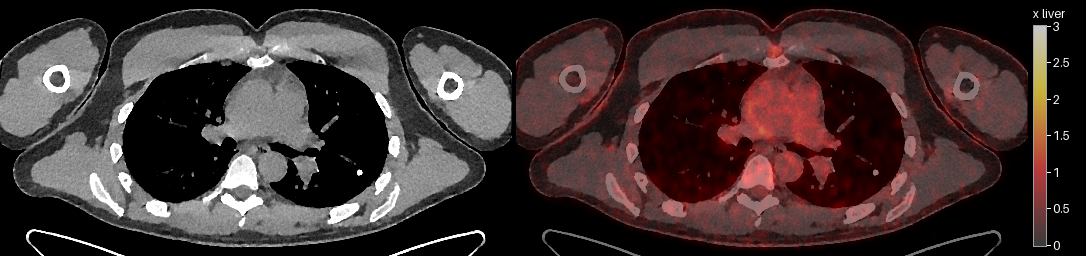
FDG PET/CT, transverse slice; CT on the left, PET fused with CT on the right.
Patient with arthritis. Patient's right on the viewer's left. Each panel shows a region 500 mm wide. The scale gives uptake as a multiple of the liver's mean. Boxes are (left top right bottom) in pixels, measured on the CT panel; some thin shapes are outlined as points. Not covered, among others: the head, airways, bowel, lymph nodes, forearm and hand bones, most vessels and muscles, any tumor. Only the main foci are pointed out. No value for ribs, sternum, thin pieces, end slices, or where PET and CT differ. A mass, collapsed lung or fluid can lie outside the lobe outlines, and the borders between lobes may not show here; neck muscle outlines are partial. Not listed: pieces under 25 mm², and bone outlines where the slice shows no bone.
The slice passes through the chest.
The left lower lobe is at (270 162 369 207), mean uptake 0.4 times the liver's. Right lower lobe, (123 147 234 202), mean uptake 0.3 times the liver's. The left upper lobe is at (288 59 389 184), mean uptake 0.2 times the liver's. Right upper lobe, (123 62 249 152), mean uptake 0.2 times the liver's. The aorta is at (239 82 272 113) and (259 153 287 181), mean uptake 0.8 times the liver's. Pulmonary artery (215 83 305 137): mean uptake 0.9 times the liver's. Left deep back muscles, (248 206 291 230), mean uptake 0.3 times the liver's. Right deep back muscles, (195 205 237 230), mean uptake 0.3 times the liver's. Left humerus, (437 71 464 98), mean uptake 0.2 times the liver's. Right humerus, (43 64 69 92), mean uptake 0.3 times the liver's. Left scapula: (371 188 398 219). Right scapula, outline 93,173 99,178 111,199 122,209 121,215 94,194 90,185 90,176, mean uptake 0.5 times the liver's. Sternum at (247 47 272 66). Vertebrae (parts of two levels) (222 156 258 189) and (224 194 232 199) and (221 196 261 215): mean uptake 0.8 times the liver's. Right ribs at (180 55 205 67) and (118 102 133 121) and (111 143 120 161) and (118 172 130 190) and (200 183 223 203) and (146 200 168 216). Left ribs: (375 92 390 116) and (389 135 399 154) and (377 171 390 193) and (329 203 359 222).